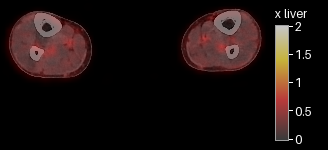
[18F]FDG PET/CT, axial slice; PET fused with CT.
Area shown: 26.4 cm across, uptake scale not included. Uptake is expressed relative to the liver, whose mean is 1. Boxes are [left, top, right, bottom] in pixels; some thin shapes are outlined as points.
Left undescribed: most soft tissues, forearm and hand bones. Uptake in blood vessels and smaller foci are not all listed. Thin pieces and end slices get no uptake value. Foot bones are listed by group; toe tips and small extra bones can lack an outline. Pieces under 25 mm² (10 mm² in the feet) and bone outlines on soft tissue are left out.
The slice passes through the lower legs.
Left fibula at [227, 44, 239, 58]. The right fibula is at [28, 46, 43, 60]. Left tibia [214, 10, 241, 34]: mean uptake 0.1 times the liver's. Right tibia, [35, 12, 61, 37], mean uptake 0.1 times the liver's.